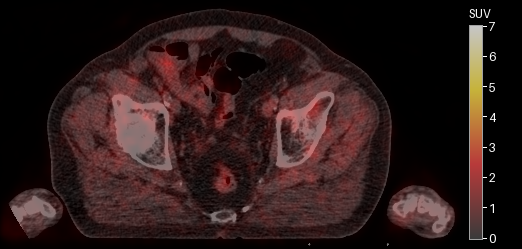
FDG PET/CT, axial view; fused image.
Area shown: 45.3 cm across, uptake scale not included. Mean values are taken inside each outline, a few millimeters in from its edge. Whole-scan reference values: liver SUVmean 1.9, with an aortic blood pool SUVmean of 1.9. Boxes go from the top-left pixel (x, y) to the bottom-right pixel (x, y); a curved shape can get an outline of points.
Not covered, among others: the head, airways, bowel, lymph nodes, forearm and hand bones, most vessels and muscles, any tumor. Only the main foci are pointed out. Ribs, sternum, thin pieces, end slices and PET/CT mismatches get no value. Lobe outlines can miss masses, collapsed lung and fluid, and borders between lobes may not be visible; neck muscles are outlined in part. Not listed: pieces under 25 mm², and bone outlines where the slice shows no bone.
Pelvic level.
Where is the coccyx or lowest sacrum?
At (209, 209) to (235, 222) and (242, 206) to (249, 211).
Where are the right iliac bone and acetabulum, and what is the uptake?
At (112, 94) to (171, 170); mean SUV 0.7.
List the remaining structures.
Right gluteus minimus: outline (95, 97) (100, 97) (103, 103) (104, 122) (132, 161) (119, 157) (93, 127) (92, 102); mean SUV 0.9
Right gluteus maximus: (79, 162) to (192, 224); mean SUV 0.6
Left iliopsoas muscle: (281, 74) to (336, 107); mean SUV 0.8
Left gluteus maximus: (252, 168) to (361, 225); mean SUV 0.6
Right iliopsoas muscle: (107, 74) to (158, 102); mean SUV 0.9
Left external iliac artery: (270, 94) to (278, 104)
Right external iliac artery: (162, 91) to (169, 101)
Right femur: (130, 124) to (141, 139)
Left gluteus medius: outline (355, 98) (368, 103) (372, 111) (371, 124) (355, 161) (335, 178) (307, 178) (307, 174) (317, 168) (349, 133) (355, 117) (350, 110); mean SUV 1.0
Left external iliac vein: (262, 100) to (274, 116)
Right external iliac vein: (169, 98) to (180, 113)
Right gluteus medius: (65, 103) to (114, 170); mean SUV 0.8
Left gluteus minimus: outline (344, 94) (354, 98) (345, 128) (317, 162) (307, 164) (332, 122) (339, 97); mean SUV 0.9
Left iliac bone and acetabulum: (276, 91) to (334, 167); mean SUV 0.9